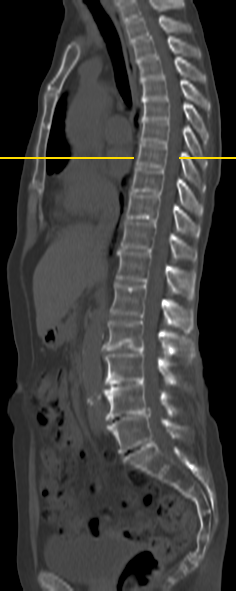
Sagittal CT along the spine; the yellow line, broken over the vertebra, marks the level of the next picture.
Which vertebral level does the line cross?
Level: T8.
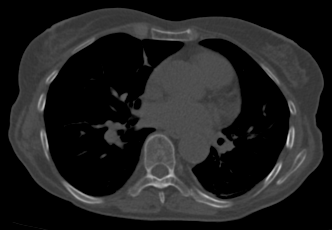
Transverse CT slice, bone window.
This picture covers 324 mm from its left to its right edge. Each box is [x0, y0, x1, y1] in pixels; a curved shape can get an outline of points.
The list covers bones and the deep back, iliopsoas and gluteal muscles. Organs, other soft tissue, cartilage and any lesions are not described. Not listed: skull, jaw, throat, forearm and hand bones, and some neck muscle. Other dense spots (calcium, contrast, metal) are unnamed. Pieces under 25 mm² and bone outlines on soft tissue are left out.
Part of T7 at [159, 191, 163, 202]. The T8 vertebra is at [128, 134, 189, 196]. Left 4th rib: [263, 66, 279, 84]. The left 5th rib is at [289, 102, 295, 114]. Left 6th rib at [286, 128, 294, 148]. Left 7th rib: [253, 162, 280, 196]. Left 8th rib: [192, 190, 231, 207]. The right 4th rib is at [73, 38, 94, 53]. Right 5th rib at [46, 71, 57, 84]. Right 6th rib at [38, 94, 45, 111]. The right 7th rib is at [41, 131, 49, 161]. The right 8th rib is at [64, 182, 103, 202]. Sternum: [151, 28, 191, 40]. Left scapula: [278, 151, 305, 183]. Left deep back muscles: [167, 191, 203, 211]. Right deep back muscles: [123, 189, 157, 208].